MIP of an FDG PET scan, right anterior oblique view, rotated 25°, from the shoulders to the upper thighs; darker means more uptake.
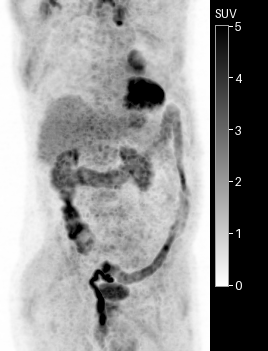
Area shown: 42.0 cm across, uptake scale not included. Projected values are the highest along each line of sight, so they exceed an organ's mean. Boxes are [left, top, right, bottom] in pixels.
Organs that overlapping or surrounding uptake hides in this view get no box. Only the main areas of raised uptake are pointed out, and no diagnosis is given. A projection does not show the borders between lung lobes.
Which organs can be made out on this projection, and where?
The heart is at [92, 73, 167, 122], peak over SUV 5, where the scale ends. Left kidney [116, 142, 159, 194]: peak SUV 4.4 in this picture. Right kidney [47, 142, 84, 195]: peak over SUV 5, where the scale ends. The urinary bladder is at [95, 281, 131, 306], peak SUV 4.9 in this picture.
A focus of increased uptake lies in the chest, near the midline, at [111, 2, 127, 27]; peak over SUV 5, where the scale ends. A focus of increased uptake lies in the chest, left of the midline, at [124, 50, 145, 75]; peak SUV 4.7 in this picture. Focal uptake in the lower neck, near the midline, at [101, 0, 115, 7]: peak SUV 4.5 in this picture. A focus of increased uptake lies at the level of the lower neck, 12 cm right of the midline, at [48, 0, 62, 8]; peak SUV 4.0 in this picture. There is a focus of increased uptake in the lower neck, near the midline (peak SUV 3.6 in this picture), at [95, 0, 103, 9]. Focal uptake in the right arm or shoulder, at [41, 2, 50, 15]: peak SUV 3.3 in this picture.
Further increased uptake at [88, 269, 114, 326], [63, 197, 78, 219], [67, 221, 84, 240], [101, 262, 110, 273] and [162, 244, 169, 252] (brightest of these: peak over SUV 5, where the scale ends) lies outside the named organs, though on this projection it may overlap them.